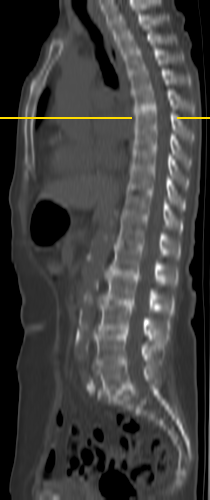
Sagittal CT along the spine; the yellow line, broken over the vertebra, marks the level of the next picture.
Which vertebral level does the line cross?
Level: T7.
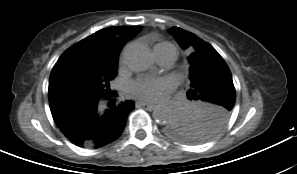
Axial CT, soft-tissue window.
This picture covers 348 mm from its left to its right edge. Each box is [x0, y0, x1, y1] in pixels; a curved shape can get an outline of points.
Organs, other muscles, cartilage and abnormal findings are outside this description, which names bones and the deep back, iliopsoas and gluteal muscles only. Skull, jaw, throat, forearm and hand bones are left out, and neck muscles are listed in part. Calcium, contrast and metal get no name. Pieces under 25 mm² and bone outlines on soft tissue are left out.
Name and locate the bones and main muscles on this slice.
| Structure | Location |
|---|---|
| T7 vertebra | outline 138,110 148,115 151,135 164,141 165,148 149,142 142,147 128,143 121,149 116,149 118,143 131,136 129,119 |
| left 4th rib | [212, 43, 226, 58] |
| left 5th rib | [233, 76, 240, 90] |
| left 6th rib | [228, 106, 238, 128] |
| left 7th rib | [180, 142, 213, 151] |
| right 3rd rib | [84, 29, 94, 36] |
| right 4th rib | [48, 57, 57, 68] |
| right 5th rib | [43, 79, 47, 93] |
| right 6th rib | [45, 105, 53, 127] |
| right 7th rib | [66, 142, 96, 155] |
| sternum | [124, 16, 144, 24] |
| left scapula | [232, 108, 254, 133] |
| right scapula | [32, 120, 60, 144] |
| left deep back muscles | [144, 146, 172, 159] |
| right deep back muscles | [113, 145, 138, 159] |